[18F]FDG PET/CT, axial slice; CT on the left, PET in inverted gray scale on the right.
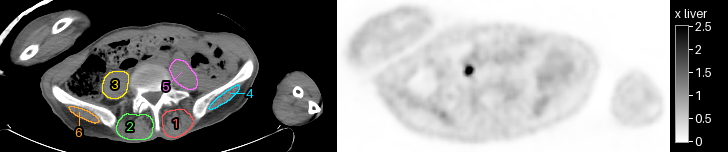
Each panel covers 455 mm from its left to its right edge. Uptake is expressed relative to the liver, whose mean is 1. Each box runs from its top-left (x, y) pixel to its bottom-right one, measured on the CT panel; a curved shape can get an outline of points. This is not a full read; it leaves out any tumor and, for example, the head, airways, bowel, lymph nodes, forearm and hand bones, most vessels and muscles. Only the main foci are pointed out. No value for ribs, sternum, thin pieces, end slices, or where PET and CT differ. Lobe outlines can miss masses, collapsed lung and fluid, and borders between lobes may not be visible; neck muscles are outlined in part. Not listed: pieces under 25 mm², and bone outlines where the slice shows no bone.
Lower abdomen, at the iliac crests.
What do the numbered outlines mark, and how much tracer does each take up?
1: left paraspinal muscles, about 0.4 x liver
2: right paraspinal muscles, about 0.4 x liver
3: right psoas muscle, about 0.4 x liver
4: left gluteus medius
5: left psoas muscle, about 0.3 x liver
6: right gluteus medius
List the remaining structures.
Left common iliac artery: (164, 58) to (166, 63)
Left iliac bone: outline (249, 61) (252, 64) (250, 75) (211, 99) (204, 113) (197, 118) (193, 111) (195, 103) (231, 81); about 0.7 x liver
Right iliac bone: outline (55, 86) (82, 102) (108, 110) (114, 116) (113, 125) (105, 124) (87, 108) (60, 101) (53, 93); about 0.8 x liver
Vertebrae (parts of two levels): outline (149, 70) (166, 72) (169, 75) (168, 85) (188, 95) (176, 103) (166, 99) (162, 102) (157, 112) (159, 128) (157, 130) (154, 112) (149, 105) (141, 101) (136, 111) (133, 110) (133, 100) (138, 93) (134, 79) (139, 73) and (140, 103) to (146, 111)
There is also increased uptake at (128, 66) to (135, 74) (peak above the display maximum of 2.5 x liver).